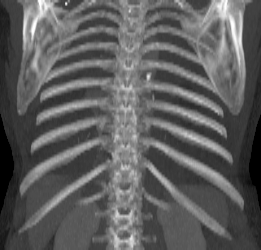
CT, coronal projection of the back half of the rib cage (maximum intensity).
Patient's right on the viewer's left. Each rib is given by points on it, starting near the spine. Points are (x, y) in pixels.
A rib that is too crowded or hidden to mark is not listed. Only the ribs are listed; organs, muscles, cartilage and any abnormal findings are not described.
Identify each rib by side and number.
Right 2nd rib: (104, 3) (83, 9)
Right 3rd rib: (104, 13) (84, 18)
Right 4th rib: (103, 28) (82, 33)
Right 5th rib: (101, 45) (80, 49) (59, 57)
Right 6th rib: (100, 61) (79, 65) (57, 71)
Right 7th rib: (98, 81) (77, 84) (56, 90)
Right 8th rib: (97, 102) (76, 105) (55, 111)
Right 9th rib: (97, 120) (76, 126) (55, 134)
Right 10th rib: (96, 141) (76, 151) (55, 161)
Right 11th rib: (96, 170) (75, 184) (54, 200)
Right 12th rib: (96, 196) (76, 203)
Left 2nd rib: (163, 3)
Left 3rd rib: (162, 15)
Left 4th rib: (161, 28) (182, 33)
Left 5th rib: (160, 45) (180, 51) (199, 62)
Left 6th rib: (158, 64) (178, 70) (198, 80)
Left 7th rib: (156, 85) (177, 91) (197, 99)
Left 8th rib: (155, 104) (176, 110) (197, 118)
Left 9th rib: (155, 121) (176, 131) (196, 139)
Left 10th rib: (155, 143) (175, 156) (196, 166)
Left 11th rib: (154, 171) (175, 192) (195, 209)
Left 12th rib: (154, 200)